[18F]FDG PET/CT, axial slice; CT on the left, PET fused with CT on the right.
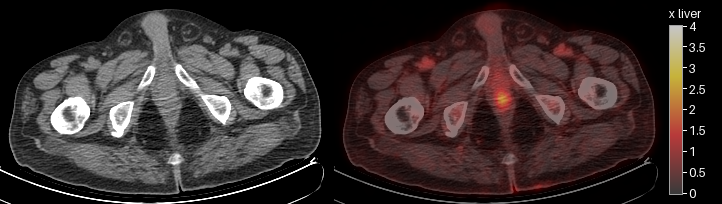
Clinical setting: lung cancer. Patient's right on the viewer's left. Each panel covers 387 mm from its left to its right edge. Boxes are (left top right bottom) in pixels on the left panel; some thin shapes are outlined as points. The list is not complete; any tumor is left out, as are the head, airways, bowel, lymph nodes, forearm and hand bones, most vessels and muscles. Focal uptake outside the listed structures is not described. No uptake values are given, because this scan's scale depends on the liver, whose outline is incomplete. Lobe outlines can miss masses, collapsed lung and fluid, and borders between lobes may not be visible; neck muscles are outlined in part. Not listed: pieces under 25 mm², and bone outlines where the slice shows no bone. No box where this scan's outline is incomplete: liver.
Pelvic level.
Labeled structures:
Left gluteus maximus: (193 117 297 174)
Right gluteus maximus: (44 140 161 182)
Left iliopsoas: (241 60 257 78)
Right iliopsoas: (66 74 87 96)
Left inferior pubic (ischiopubic) ramus and ischium: outline 176,64 195,82 201,92 223,96 228,100 229,114 224,123 212,114 197,94 180,81 174,69
Right ischium: (110 101 132 137)
Right inferior pubic (ischiopubic) ramus: (138 66 154 88)
Coccyx or lowest sacrum: (170 154 180 164)
Left femur: (244 77 283 109)
Right femur: (50 97 89 134)